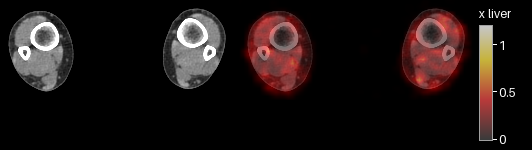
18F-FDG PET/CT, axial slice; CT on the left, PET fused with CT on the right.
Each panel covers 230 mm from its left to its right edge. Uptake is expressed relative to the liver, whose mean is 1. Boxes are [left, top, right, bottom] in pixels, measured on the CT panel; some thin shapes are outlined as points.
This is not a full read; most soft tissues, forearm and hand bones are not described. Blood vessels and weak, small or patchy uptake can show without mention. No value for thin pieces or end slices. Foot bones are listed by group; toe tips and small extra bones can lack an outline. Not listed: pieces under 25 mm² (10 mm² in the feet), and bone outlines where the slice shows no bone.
Lower legs.
The left fibula is at [203, 45, 215, 60]. Right fibula at [18, 46, 30, 59]. Left tibia [177, 18, 207, 47]: mean uptake 0.1 times the liver's. Right tibia, [30, 22, 58, 50], mean uptake 0.1 times the liver's.